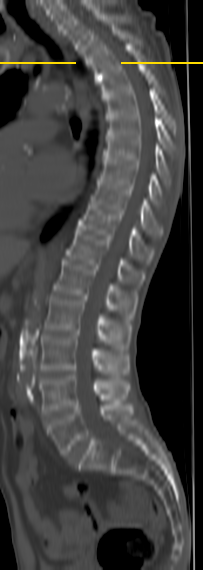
Sagittal CT along the spine; the yellow line, broken over the vertebra, marks the level of the next picture.
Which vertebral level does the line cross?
The slice is at T4.
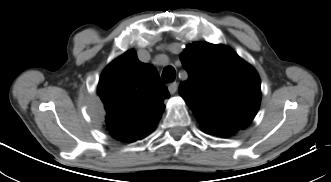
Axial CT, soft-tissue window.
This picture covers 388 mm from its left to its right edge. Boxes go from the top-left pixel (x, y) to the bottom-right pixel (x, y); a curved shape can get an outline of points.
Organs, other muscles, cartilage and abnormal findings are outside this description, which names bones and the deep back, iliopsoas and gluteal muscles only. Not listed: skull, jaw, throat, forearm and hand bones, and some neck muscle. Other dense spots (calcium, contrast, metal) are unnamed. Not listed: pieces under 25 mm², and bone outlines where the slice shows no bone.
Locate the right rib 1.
At (107, 38) to (124, 62).
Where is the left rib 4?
At (254, 110) to (263, 124).
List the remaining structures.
Right clavicle: (136, 36) to (147, 45)
Right rib 4: (93, 131) to (108, 142)
Right scapula: outline (50, 101) (65, 129) (82, 141) (101, 142) (104, 154) (96, 148) (87, 148) (72, 158) (62, 156) (62, 152) (71, 151) (76, 146) (76, 141) (59, 125) (50, 109) (39, 108) (40, 104)
Left rib 3: (261, 83) to (266, 94)
Left scapula: outline (286, 101) (295, 102) (295, 108) (288, 108) (281, 124) (254, 147) (253, 151) (257, 155) (254, 157) (246, 154) (234, 156) (236, 149) (251, 146) (281, 121)
Right paraspinal muscles: (151, 145) to (172, 159)
Right rib 2: (86, 75) to (97, 92)
Left rib 1: (208, 27) to (224, 43)
Left rib 2: (237, 48) to (254, 64)
T4: (164, 101) to (189, 127) and (172, 141) to (180, 152)
Right rib 3: (82, 109) to (89, 121)
Left clavicle: (187, 30) to (197, 38)
Part of T5: (178, 132) to (205, 149) and (148, 132) to (174, 150)
Sternum: (137, 12) to (195, 35)
Left rib 5: outline (191, 126) (205, 135) (235, 141) (237, 144) (233, 146) (213, 146) (194, 134)
Part of T3: (170, 97) to (181, 102)
Right rib 5: outline (161, 126) (164, 127) (162, 133) (152, 139) (143, 149) (129, 150) (136, 142) (149, 138) (158, 131)
Left paraspinal muscles: (181, 145) to (201, 159)